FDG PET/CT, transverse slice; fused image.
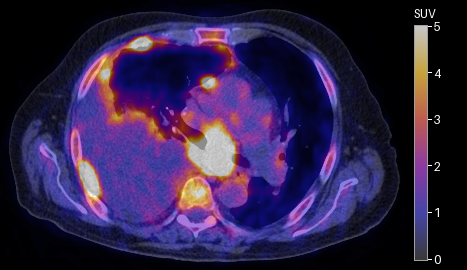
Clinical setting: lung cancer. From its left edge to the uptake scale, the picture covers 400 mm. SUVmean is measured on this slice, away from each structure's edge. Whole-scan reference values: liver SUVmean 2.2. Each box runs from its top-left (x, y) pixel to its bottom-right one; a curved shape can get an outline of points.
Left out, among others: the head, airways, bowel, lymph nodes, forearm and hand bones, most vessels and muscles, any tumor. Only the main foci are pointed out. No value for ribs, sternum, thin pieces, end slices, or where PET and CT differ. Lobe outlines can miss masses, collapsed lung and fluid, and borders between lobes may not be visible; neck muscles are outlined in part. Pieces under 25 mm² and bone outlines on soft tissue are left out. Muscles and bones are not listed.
Thoracic level.
The left lower lobe is at (231, 178) to (307, 227), SUVmean 0.9, below the liver. Left upper lobe, (236, 38) to (332, 188), SUVmean 0.5, well below the liver. Aorta (211, 77) to (250, 111) and (217, 178) to (247, 207): SUVmean 1.7, below the liver. The pulmonary artery is at (209, 98) to (281, 180), SUVmean 1.5, below the liver.
There is a focus of increased uptake in the chest, near the midline, next to the pulmonary artery (peak above SUV 5, the top of the scale), at (184, 125) to (236, 178). There is a focus of increased uptake in the chest, right of the midline, next to a right rib (peak above SUV 5, the top of the scale), at (77, 159) to (101, 198). There is a focus of increased uptake in the chest, right of the midline (peak above SUV 5, the top of the scale), at (122, 36) to (164, 51). Focal uptake in the chest, near the midline, next to the aorta, at (200, 75) to (215, 90): peak above SUV 5, the top of the scale. There is a focus of increased uptake in the chest, right of the midline, next to a right rib (peak above SUV 5, the top of the scale), at (95, 55) to (116, 106). A focus of increased uptake lies at the edge of the spine, at (177, 171) to (206, 200); peak above SUV 5, the top of the scale. At the edge of a vertebra, degenerative change or muscle can take up FDG; infection, inflammation or a tumor can look the same.